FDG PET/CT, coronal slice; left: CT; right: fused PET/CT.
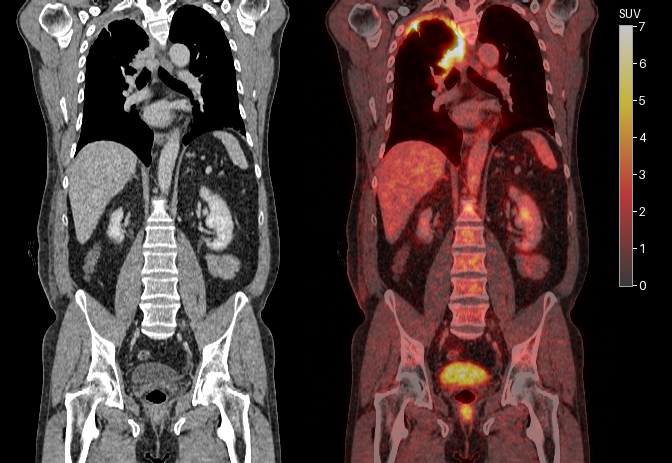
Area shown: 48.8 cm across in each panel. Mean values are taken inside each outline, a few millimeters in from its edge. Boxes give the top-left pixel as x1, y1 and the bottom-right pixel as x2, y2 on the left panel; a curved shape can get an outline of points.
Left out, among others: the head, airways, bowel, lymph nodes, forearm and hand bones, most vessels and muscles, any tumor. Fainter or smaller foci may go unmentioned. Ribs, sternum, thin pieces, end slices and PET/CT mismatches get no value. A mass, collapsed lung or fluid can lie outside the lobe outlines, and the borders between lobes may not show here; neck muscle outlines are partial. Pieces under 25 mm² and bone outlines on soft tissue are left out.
The plane lies in the middle of the trunk.
| Structure | Location | Uptake |
|---|---|---|
| left adrenal | x1=183 y1=169 x2=189 y2=175 | - |
| right adrenal | x1=130 y1=172 x2=138 y2=181 | - |
| bladder | x1=132 y1=358 x2=177 y2=381 | SUV up to 6.5 here |
| left kidney | x1=200 y1=187 x2=232 y2=250 | mean SUV 2.4 |
| right kidney | x1=107 y1=208 x2=122 y2=241 | - |
| liver | x1=69 y1=141 x2=136 y2=243 | mean SUV 2.4 |
| lower lobe of the left lung | x1=182 y1=99 x2=244 y2=145 | mean SUV 0.5 |
| lower lobe of the right lung | x1=75 y1=112 x2=152 y2=166 | mean SUV 0.7 |
| middle lobe of the right lung | outline 120,105 122,110 129,114 127,117 105,125 95,126 81,134 83,118 105,114 | mean SUV 0.5 |
| upper lobe of the left lung | x1=169 y1=6 x2=237 y2=106 | mean SUV 0.4 |
| upper lobe of the right lung | x1=83 y1=32 x2=132 y2=117 | mean SUV 0.4 |
| spleen | x1=213 y1=131 x2=247 y2=168 | mean SUV 2.3 |
| stomach with its contents | x1=186 y1=154 x2=190 y2=156 | - |
| left atrium | x1=144 y1=101 x2=171 y2=125 | mean SUV 1.6 |
| aorta | x1=157 y1=131 x2=178 y2=194 and x1=169 y1=45 x2=189 y2=66 | mean SUV 2.0 |
| left iliac vein | x1=177 y1=321 x2=185 y2=331 | - |
| portal or splenic vein | x1=205 y1=167 x2=211 y2=173 | - |
| pulmonary artery | x1=124 y1=90 x2=150 y2=106 and x1=179 y1=71 x2=200 y2=91 | mean SUV 1.6 |
| left gluteus medius | x1=238 y1=306 x2=263 y2=385 | mean SUV 1.0 |
| right gluteus medius | x1=51 y1=302 x2=81 y2=393 | mean SUV 0.9 |
| left gluteus minimus | x1=228 y1=334 x2=244 y2=387 | mean SUV 1.0 |
| right gluteus minimus | x1=68 y1=330 x2=90 y2=387 | mean SUV 1.1 |
| left iliopsoas muscle | x1=177 y1=234 x2=232 y2=346 | mean SUV 1.0 |
| right iliopsoas muscle | x1=87 y1=234 x2=142 y2=342 | mean SUV 1.0 |
| left iliac bone and acetabulum | outline 237,292 242,292 247,301 235,321 228,343 227,361 225,362 227,364 228,378 227,380 210,381 204,388 204,395 207,399 205,404 195,404 193,406 193,392 195,391 195,384 203,361 203,349 228,329 234,314 | mean SUV 1.2 |
| left ischiopubic ramus and ischium | x1=174 y1=418 x2=183 y2=434 | - |
| right iliac bone and acetabulum | outline 79,289 84,294 87,316 92,325 101,336 105,337 113,345 113,361 117,381 119,382 121,408 108,404 107,397 110,392 103,381 91,380 87,376 91,363 91,337 84,313 75,301 74,294 | mean SUV 1.1 |
| right ischiopubic ramus and ischium | x1=129 y1=420 x2=138 y2=436 | - |
| sacrum | x1=143 y1=330 x2=170 y2=338 | - |
| left clavicle | x1=213 y1=0 x2=219 y2=1 | - |
| right clavicle | x1=89 y1=6 x2=98 y2=16 | - |
| left femur | x1=203 y1=377 x2=250 y2=462 | mean SUV 0.6 |
| right femur | x1=65 y1=377 x2=111 y2=462 | mean SUV 0.7 |
| left humerus | x1=239 y1=0 x2=268 y2=20 | mean SUV 0.5 |
| right humerus | x1=39 y1=4 x2=71 y2=36 | mean SUV 0.4 |
| left scapula | x1=236 y1=7 x2=254 y2=35 and x1=221 y1=0 x2=230 y2=12 | mean SUV 0.9 |
| right scapula | x1=57 y1=28 x2=71 y2=48 and x1=60 y1=97 x2=66 y2=119 and x1=79 y1=11 x2=87 y2=23 | mean SUV 0.8 |
| vertebrae (parts of 9 levels) | x1=137 y1=0 x2=145 y2=1 and x1=130 y1=0 x2=175 y2=21 and x1=149 y1=21 x2=167 y2=36 and x1=157 y1=36 x2=166 y2=42 and x1=148 y1=201 x2=170 y2=220 and x1=144 y1=227 x2=175 y2=246 and x1=142 y1=251 x2=176 y2=273 and x1=141 y1=277 x2=178 y2=299 and x1=140 y1=304 x2=178 y2=325 | mean SUV 2.5 |
| right ribs | x1=113 y1=0 x2=130 y2=10 and x1=143 y1=21 x2=145 y2=25 and x1=87 y1=26 x2=93 y2=35 and x1=80 y1=41 x2=86 y2=51 and x1=78 y1=56 x2=84 y2=66 and x1=77 y1=73 x2=83 y2=81 and x1=78 y1=90 x2=83 y2=102 and x1=76 y1=114 x2=81 y2=130 and x1=71 y1=144 x2=74 y2=156 and x1=63 y1=176 x2=67 y2=186 and x1=62 y1=216 x2=67 y2=224 | - |
| left ribs | x1=204 y1=6 x2=215 y2=14 and x1=168 y1=11 x2=172 y2=21 and x1=221 y1=22 x2=228 y2=31 and x1=229 y1=39 x2=236 y2=50 and x1=234 y1=60 x2=239 y2=70 and x1=237 y1=81 x2=242 y2=93 and x1=239 y1=105 x2=244 y2=119 and x1=246 y1=133 x2=252 y2=145 and x1=256 y1=165 x2=259 y2=175 and x1=259 y1=212 x2=262 y2=224 | - |
Increased uptake in or close to the left kidney lies at x1=213 y1=212 x2=217 y2=216; SUV up to 4.3 here.
Increased uptake in the chest, right of the midline, next to the upper lobe of the right lung covers x1=127 y1=17 x2=157 y2=78 (peak above the display maximum of SUV 7). There is a focus of increased uptake in the chest, right of the midline, next to the upper lobe of the right lung (peak above the display maximum of SUV 7), at x1=95 y1=13 x2=126 y2=35.
There is also increased uptake at x1=152 y1=405 x2=161 y2=417 (SUV up to 5.0 here), outside the named organs.